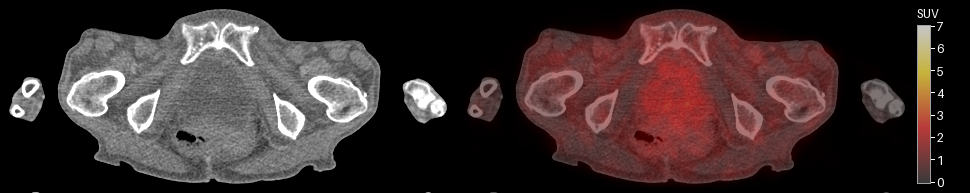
[18F]FDG PET/CT, transverse slice; CT on the left, PET fused with CT on the right.
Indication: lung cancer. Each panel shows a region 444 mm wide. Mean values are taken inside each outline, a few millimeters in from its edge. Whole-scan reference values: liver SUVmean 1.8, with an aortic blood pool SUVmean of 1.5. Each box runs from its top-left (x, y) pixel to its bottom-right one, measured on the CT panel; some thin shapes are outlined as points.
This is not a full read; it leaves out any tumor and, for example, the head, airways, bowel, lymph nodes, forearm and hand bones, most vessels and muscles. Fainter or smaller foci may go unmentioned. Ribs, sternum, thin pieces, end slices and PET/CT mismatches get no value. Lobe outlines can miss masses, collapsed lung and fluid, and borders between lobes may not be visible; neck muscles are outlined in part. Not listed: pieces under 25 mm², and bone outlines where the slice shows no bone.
The slice passes through the pelvis.
Urinary bladder, (176, 52) to (240, 122), peak SUV 2.8 in this picture. Left gluteus maximus, (243, 125) to (342, 171), SUVmean about 0.8. Right gluteus maximus, (86, 119) to (182, 171), SUVmean about 0.7. Left iliopsoas at (309, 58) to (328, 71). Right iliopsoas: (112, 52) to (130, 66). Left pubic bone (220, 24) to (254, 66): SUVmean about 1.2. The left ischium is at (274, 93) to (304, 138), SUVmean about 1.1. The right pubic bone is at (181, 22) to (217, 64), SUVmean about 1.4. Right ischium (128, 90) to (159, 132): SUVmean about 1.1. Left femur, (307, 75) to (367, 122), SUVmean about 1.0. Right femur (67, 69) to (125, 116): SUVmean about 0.9.